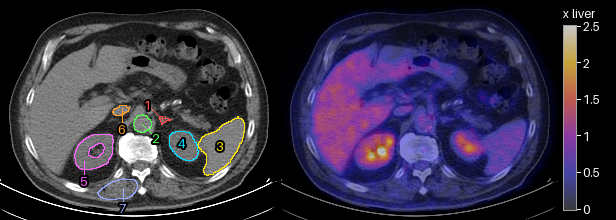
FDG PET/CT, axial slice; left: CT; right: fused PET/CT.
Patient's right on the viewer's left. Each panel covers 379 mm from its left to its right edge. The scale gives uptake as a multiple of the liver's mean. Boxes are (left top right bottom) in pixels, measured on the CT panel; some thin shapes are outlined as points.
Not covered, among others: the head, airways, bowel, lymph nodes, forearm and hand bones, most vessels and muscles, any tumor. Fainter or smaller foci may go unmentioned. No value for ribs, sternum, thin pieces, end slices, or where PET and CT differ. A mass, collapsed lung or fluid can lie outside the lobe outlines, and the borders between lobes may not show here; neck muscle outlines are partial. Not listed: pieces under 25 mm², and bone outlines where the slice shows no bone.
Abdominal level.
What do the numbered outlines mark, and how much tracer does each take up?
1: left adrenal
2: aorta, about 0.7 x liver
3: spleen, about 0.7 x liver
4: left kidney, about 1.2 x liver
5: right kidney, about 1.3 x liver
6: IVC
7: right paraspinal muscles, about 0.4 x liver
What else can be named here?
Right adrenal: (110 118 116 121)
Liver: (30 44 137 174); mean uptake on this slice 1.0 times the whole liver's mean
Pancreas: (189 115 210 129)
Stomach with its contents: (125 53 186 90); about 0.6 x liver
Portal or splenic vein: (85 96 109 106) and (180 114 194 123)
Left paraspinal muscles: (146 176 192 196); about 0.3 x liver
Vertebrae (parts of two levels): (124 134 133 142) and (119 139 156 163) and (132 169 149 182) and (139 187 144 191)
Right ribs: (27 89 33 103) and (25 136 37 158) and (114 169 121 177) and (65 182 86 191)
Left ribs: (245 83 251 96) and (248 121 253 137) and (208 167 229 181) and (162 167 174 177)
On PET there is increased uptake at (88 152 93 158) and (96 147 104 155), in or next to the right kidney (highest among them: peak above the display maximum of 2.5 x liver).